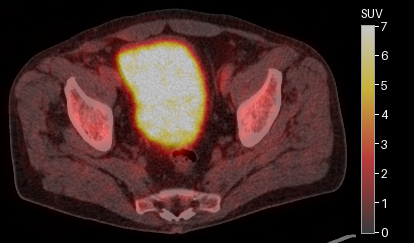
PET/CT with FDG, transverse slice; PET fused with CT.
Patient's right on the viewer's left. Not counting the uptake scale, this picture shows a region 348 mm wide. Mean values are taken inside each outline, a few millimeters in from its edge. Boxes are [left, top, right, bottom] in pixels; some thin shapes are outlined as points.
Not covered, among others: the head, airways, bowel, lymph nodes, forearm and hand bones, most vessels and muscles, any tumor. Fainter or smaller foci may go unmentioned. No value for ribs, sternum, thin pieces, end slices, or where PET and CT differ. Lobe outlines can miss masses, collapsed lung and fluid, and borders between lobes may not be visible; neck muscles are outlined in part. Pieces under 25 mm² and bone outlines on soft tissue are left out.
Pelvis.
Urinary bladder [122, 37, 205, 131]: peak over SUV 7, where the scale ends. The left iliac artery is at [222, 64, 234, 77]. Right external iliac artery: [99, 65, 111, 75]. Left external iliac vein at [221, 78, 229, 93]. Right iliac vein at [108, 70, 120, 86]. The left gluteus maximus is at outline 315,147 326,147 324,167 317,177 272,187 235,209 222,207 225,198 259,168 281,161 296,151, SUVmean about 0.7. Right gluteus maximus [31, 153, 134, 215]: SUVmean about 0.7. Left gluteus medius [261, 71, 328, 161]: SUVmean about 0.8. Right gluteus medius [19, 90, 61, 157]: SUVmean about 0.6. The left gluteus minimus is at outline 295,68 301,73 297,109 277,137 267,140 287,100 287,74, SUVmean about 0.8. Right gluteus minimus, outline 45,82 54,85 64,120 80,134 86,146 68,141 51,124 42,100 41,88, SUVmean about 0.6. Left iliopsoas, [228, 48, 289, 100], SUVmean about 0.9. The right iliopsoas is at [51, 61, 112, 103], SUVmean about 0.9. The left ilium is at [236, 68, 281, 146], SUVmean about 1.9. Right ilium [65, 78, 112, 150]: SUVmean about 1.9. Sacrum [136, 188, 220, 220]: SUVmean about 1.1.
Increased uptake in or close to the urinary bladder lies at [117, 42, 204, 146]; peak over SUV 7, where the scale ends.